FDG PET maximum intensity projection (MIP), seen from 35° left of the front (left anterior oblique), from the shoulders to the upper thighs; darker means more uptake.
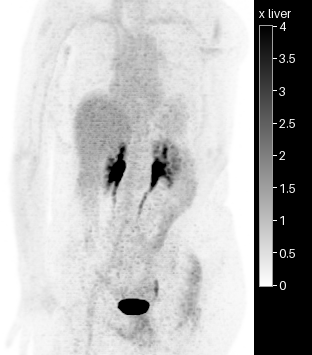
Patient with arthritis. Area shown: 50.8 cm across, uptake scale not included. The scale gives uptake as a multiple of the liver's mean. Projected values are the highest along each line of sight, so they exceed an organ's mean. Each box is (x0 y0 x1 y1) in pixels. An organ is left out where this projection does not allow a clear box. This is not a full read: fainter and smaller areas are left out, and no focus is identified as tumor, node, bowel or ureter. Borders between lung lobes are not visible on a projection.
Heart (106 63 167 113): peak uptake 1.6 times the liver's mean. Liver (71 87 142 192): projected value about 1.3 x the liver's mean. Spleen, (152 92 188 135), projected value about 0.9 x the liver's mean. The left kidney is at (145 133 186 190), peak above 4 times the liver's mean, the top of the scale. The right kidney is at (99 130 132 192), peak above 4 times the liver's mean, the top of the scale. The urinary bladder is at (114 291 154 316), peak above 4 times the liver's mean, the top of the scale.